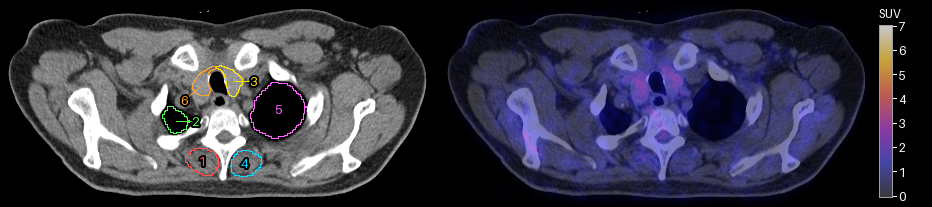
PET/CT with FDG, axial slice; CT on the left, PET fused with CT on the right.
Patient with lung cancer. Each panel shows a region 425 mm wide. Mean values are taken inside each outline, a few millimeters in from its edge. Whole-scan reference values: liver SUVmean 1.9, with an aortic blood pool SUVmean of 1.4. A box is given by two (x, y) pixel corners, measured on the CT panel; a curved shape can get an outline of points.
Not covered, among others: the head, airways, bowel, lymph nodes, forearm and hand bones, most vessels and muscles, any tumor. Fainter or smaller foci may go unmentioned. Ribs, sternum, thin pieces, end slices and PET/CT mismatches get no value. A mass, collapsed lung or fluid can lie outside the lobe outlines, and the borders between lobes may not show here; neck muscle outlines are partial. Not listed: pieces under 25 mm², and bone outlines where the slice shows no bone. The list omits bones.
Level of the thoracic inlet.
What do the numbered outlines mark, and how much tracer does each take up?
1: right deep back muscles, SUVmean 1.2
2: right upper lobe
3: left thyroid lobe, SUVmean 2.0, similar to the liver
4: left deep back muscles, SUVmean 0.9
5: left upper lobe, SUVmean 0.4, well below the liver
6: right thyroid lobe, SUVmean 2.2, above the liver